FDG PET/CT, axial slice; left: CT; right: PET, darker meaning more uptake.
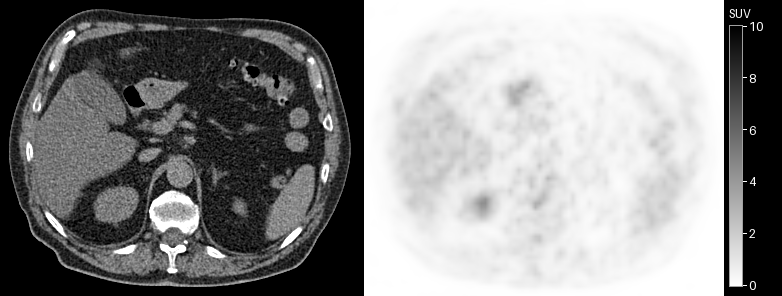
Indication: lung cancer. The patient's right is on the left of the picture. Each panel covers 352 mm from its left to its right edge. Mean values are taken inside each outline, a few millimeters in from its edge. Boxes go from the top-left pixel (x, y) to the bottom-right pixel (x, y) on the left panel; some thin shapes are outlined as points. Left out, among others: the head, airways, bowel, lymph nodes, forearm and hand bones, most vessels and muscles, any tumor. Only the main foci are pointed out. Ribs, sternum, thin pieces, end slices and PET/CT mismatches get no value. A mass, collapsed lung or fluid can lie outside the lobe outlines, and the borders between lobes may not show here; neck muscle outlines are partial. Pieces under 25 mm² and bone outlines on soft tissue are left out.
The slice passes through the abdomen.
[{"structure": "left adrenal", "location": "(209, 165) to (227, 184)"}, {"structure": "gallbladder", "location": "(75, 70) to (124, 122)", "uptake": "mean SUV 0.9, below the liver"}, {"structure": "left kidney", "location": "(232, 197) to (247, 216)"}, {"structure": "right kidney", "location": "(94, 186) to (138, 222)", "uptake": "mean SUV 2.4, above the liver"}, {"structure": "liver", "location": "(34, 76) to (136, 218) and (120, 48) to (131, 56)", "uptake": "mean SUV 1.8"}, {"structure": "pancreas", "location": "(165, 103) to (184, 122)"}, {"structure": "spleen", "location": "(266, 165) to (313, 238)", "uptake": "mean SUV 1.6, similar to the liver"}, {"structure": "stomach with its contents", "location": "(136, 77) to (185, 105)", "uptake": "mean SUV 2.3, above the liver"}, {"structure": "aorta", "location": "(166, 159) to (193, 187)", "uptake": "mean SUV 1.4, below the liver"}, {"structure": "IVC", "location": "(139, 148) to (159, 161)"}, {"structure": "portal or splenic vein", "location": "(151, 119) to (195, 133)"}, {"structure": "left paraspinal muscles", "location": "(179, 250) to (241, 275)", "uptake": "mean SUV 0.7"}, {"structure": "right paraspinal muscles", "location": "(102, 248) to (165, 270)", "uptake": "mean SUV 0.7"}, {"structure": "vertebrae (parts of two levels)", "location": "(151, 191) to (191, 210) and (153, 217) to (194, 232) and (160, 245) to (185, 272)"}, {"structure": "right ribs", "location": "(32, 94) to (41, 110) and (26, 142) to (31, 159) and (45, 211) to (64, 235) and (114, 245) to (135, 253)"}, {"structure": "left ribs", "location": "(323, 113) to (332, 130) and (322, 163) to (328, 181) and (282, 227) to (301, 247) and (207, 247) to (225, 256)"}]
Increased uptake in or close to the right kidney lies at (116, 199) to (122, 206); SUV up to 4.4 here.